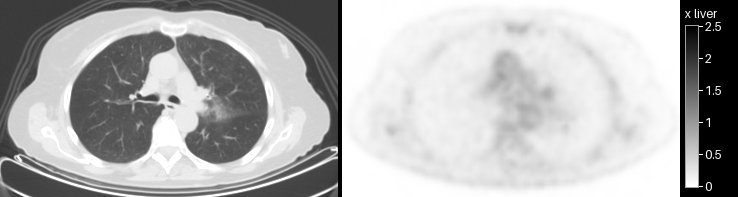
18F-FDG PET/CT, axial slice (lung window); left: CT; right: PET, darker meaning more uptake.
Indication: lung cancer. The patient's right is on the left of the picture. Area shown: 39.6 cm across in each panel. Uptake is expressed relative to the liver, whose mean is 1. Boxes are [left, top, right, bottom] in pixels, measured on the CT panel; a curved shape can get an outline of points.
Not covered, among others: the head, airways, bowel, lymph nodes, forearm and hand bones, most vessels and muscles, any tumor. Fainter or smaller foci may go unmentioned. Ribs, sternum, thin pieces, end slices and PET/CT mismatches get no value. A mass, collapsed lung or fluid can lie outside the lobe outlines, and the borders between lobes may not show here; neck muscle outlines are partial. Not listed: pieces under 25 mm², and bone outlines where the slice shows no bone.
Chest.
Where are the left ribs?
At [230, 42, 253, 62] and [265, 82, 272, 106] and [264, 120, 272, 136] and outline 183,144 195,157 218,168 212,170 197,166 182,152 181,148 and [241, 148, 259, 164].
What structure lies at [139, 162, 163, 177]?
Right paraspinal muscles, about 0.2 x liver.
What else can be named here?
Upper lobe of the right lung: [69, 30, 174, 132]; about 0.2 x liver
Lower lobe of the right lung: [75, 103, 164, 162]; about 0.2 x liver
Right scapula: [42, 127, 88, 162]
Upper lobe of the left lung: [176, 33, 267, 116]; about 0.2 x liver
Left paraspinal muscles: [171, 162, 198, 177]; about 0.3 x liver
Vertebrae (parts of two levels): [154, 122, 181, 146] and [170, 152, 180, 160] and [155, 153, 163, 159] and [153, 156, 177, 172]
Lower lobe of the left lung: [185, 111, 267, 164]; about 0.2 x liver
Pulmonary artery: [176, 72, 200, 108]; about 0.6 x liver
Right ribs: [84, 41, 108, 63] and [64, 85, 70, 111] and [68, 128, 77, 144] and [137, 144, 156, 163] and [85, 155, 102, 166]
Aorta: [151, 53, 177, 78] and [174, 107, 197, 132]; about 0.7 x liver
Left scapula: [254, 125, 291, 161]
Sternum: [161, 22, 186, 35]